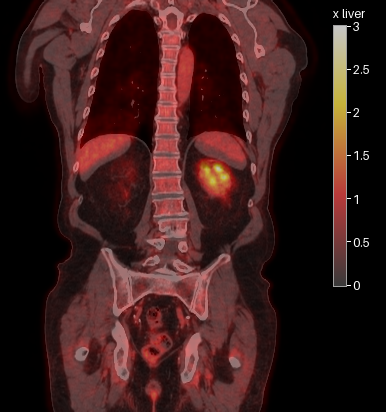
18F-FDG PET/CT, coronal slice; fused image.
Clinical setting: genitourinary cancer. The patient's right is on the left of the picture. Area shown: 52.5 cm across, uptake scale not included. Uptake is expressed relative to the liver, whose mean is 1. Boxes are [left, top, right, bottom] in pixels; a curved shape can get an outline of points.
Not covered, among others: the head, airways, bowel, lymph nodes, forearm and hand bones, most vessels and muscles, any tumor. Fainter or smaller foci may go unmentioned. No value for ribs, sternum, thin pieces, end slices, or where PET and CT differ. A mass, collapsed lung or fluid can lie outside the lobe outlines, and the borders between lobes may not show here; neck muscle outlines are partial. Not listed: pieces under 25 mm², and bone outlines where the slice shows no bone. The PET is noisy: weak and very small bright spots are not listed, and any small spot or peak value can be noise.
The plane lies in the back part of the trunk.
| Structure | Location | Uptake |
|---|---|---|
| left kidney | [198, 166, 230, 195] | mean uptake 1.8 times the liver's |
| liver | [79, 133, 130, 181] | here 0.9 times the whole liver's mean |
| left lower lobe | [188, 50, 244, 140] | mean uptake 0.3 times the liver's |
| right lower lobe | [81, 59, 157, 147] | mean uptake 0.4 times the liver's |
| left upper lobe | [188, 15, 236, 68] | mean uptake 0.3 times the liver's |
| right upper lobe | [97, 13, 157, 80] | mean uptake 0.3 times the liver's |
| spleen | [194, 132, 245, 169] | mean uptake 0.7 times the liver's |
| aorta | [177, 48, 193, 103] | mean uptake 1.0 times the liver's |
| left deep back muscles | [176, 0, 190, 9] | - |
| right deep back muscles | [156, 0, 166, 8] | - |
| left gluteus maximus | [203, 372, 247, 411] and [237, 318, 254, 361] | mean uptake 0.4 times the liver's |
| right gluteus maximus | [67, 361, 106, 411] and [62, 302, 84, 348] | mean uptake 0.4 times the liver's |
| left gluteus medius | [209, 265, 241, 351] | mean uptake 0.3 times the liver's |
| right gluteus medius | [83, 255, 110, 326] | mean uptake 0.3 times the liver's |
| left psoas | [184, 188, 200, 248] | mean uptake 0.3 times the liver's |
| right psoas | [138, 198, 150, 238] | mean uptake 0.3 times the liver's |
| left ilium | outline 222,254 229,255 229,260 210,276 207,284 207,317 199,319 190,309 193,307 201,273 207,270 | mean uptake 0.7 times the liver's |
| left hip bone | [180, 333, 200, 382] | mean uptake 0.5 times the liver's |
| right ilium | [101, 248, 131, 316] | mean uptake 0.5 times the liver's |
| right hip bone | [112, 321, 128, 379] | mean uptake 0.5 times the liver's |
| sacrum | [128, 271, 199, 308] | mean uptake 0.5 times the liver's |
| left femur | [230, 356, 239, 367] | - |
| right femur | [75, 346, 87, 360] | - |
| left scapula | outline 222,0 229,4 235,4 238,7 244,7 248,0 256,0 254,6 247,10 246,15 248,20 254,26 256,32 256,42 263,47 263,55 259,56 258,58 255,55 255,32 245,18 243,12 235,6 226,5 | mean uptake 0.5 times the liver's |
| right scapula | outline 97,0 102,0 91,13 90,31 87,33 86,31 81,30 80,25 82,22 88,22 90,20 91,7 97,5 | - |
| vertebrae (parts of 17 levels) | [168, 0, 173, 3] and outline 151,0 155,0 158,3 160,10 165,10 167,7 172,6 180,13 183,13 183,15 177,15 174,12 160,15 159,10 151,6 and [160, 15, 183, 33] and [163, 34, 180, 47] and [161, 48, 178, 61] and [161, 62, 176, 74] and [159, 76, 175, 88] and [158, 91, 176, 103] and [160, 106, 176, 119] and [155, 120, 178, 135] and [153, 138, 178, 153] and [152, 157, 178, 172] and [152, 176, 180, 194] and [152, 196, 187, 216] and [158, 218, 188, 237] and [148, 239, 164, 248] and [179, 242, 187, 251] and [142, 255, 159, 264] and [173, 260, 193, 272] and [156, 265, 175, 273] | mean uptake 0.8 times the liver's |
| right ribs | [127, 0, 144, 6] and [109, 16, 118, 25] and [155, 18, 160, 24] and [101, 31, 108, 42] and [97, 48, 103, 58] and [91, 67, 98, 78] and [89, 87, 94, 96] and [83, 107, 89, 118] and [78, 129, 83, 138] and [73, 161, 78, 171] and [79, 195, 82, 203] | - |
| left ribs | [219, 13, 230, 25] and [187, 15, 194, 21] and [182, 32, 183, 37] and [232, 34, 238, 44] and [237, 53, 242, 62] and [240, 73, 246, 84] and [243, 91, 248, 102] and [243, 110, 248, 121] and [246, 130, 251, 143] and [251, 164, 254, 173] and [248, 199, 252, 206] | - |
Increased uptake in or close to the left kidney lies at [210, 177, 214, 184], [215, 164, 221, 172] and [220, 174, 226, 179]; brightest of these: peak uptake 2.8 times the liver's mean.